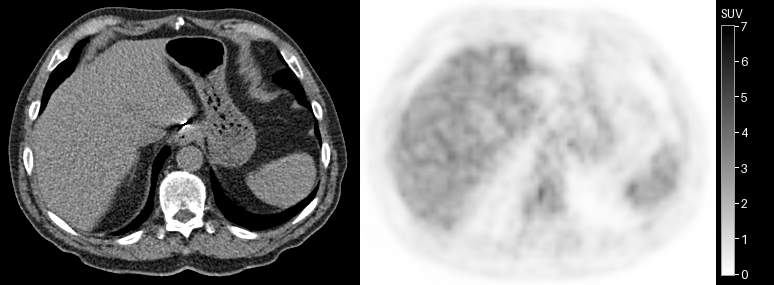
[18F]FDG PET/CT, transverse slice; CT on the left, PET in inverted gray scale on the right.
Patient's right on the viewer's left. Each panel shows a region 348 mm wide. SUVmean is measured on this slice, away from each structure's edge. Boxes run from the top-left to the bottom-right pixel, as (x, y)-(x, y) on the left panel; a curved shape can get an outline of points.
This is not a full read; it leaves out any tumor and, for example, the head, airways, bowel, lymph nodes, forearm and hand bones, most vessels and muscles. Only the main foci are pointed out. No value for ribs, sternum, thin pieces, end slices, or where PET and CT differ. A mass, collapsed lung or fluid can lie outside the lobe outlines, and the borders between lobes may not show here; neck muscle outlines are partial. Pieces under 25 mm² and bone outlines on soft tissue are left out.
Lower chest and upper abdomen.
[{"structure": "right adrenal", "location": "(130, 152)-(139, 177)"}, {"structure": "liver", "location": "(33, 38)-(194, 229)", "uptake": "mean SUV 2.4"}, {"structure": "lower lobe of the left lung", "location": "outline (212, 178) (226, 200) (246, 214) (257, 217) (276, 217) (316, 192) (313, 199) (283, 222) (266, 228) (250, 228) (233, 222) (223, 213) (215, 200) and outline (286, 69) (294, 73) (309, 106) (300, 102) (293, 89) (275, 79) (275, 73)"}, {"structure": "lower lobe of the right lung", "location": "outline (163, 150) (168, 150) (168, 152) (166, 153) (165, 159) (164, 159) (162, 161) (162, 163) (160, 164) (159, 169) (157, 170) (156, 176) (154, 177) (154, 179) (156, 180) (154, 181) (154, 188) (152, 189) (152, 206) (151, 207) (151, 209) (149, 210) (148, 216) (147, 216) (145, 219) (144, 219) (142, 222) (141, 222) (139, 225) (136, 227) (136, 228) (133, 228) (132, 226) (130, 226) (129, 228) (126, 230) (126, 231) (123, 231) (122, 233) (118, 233) (118, 232) (120, 232) (121, 230) (125, 229) (126, 227) (128, 227) (130, 224) (133, 222) (133, 221) (136, 220) (137, 218) (143, 213) (144, 209) (146, 208) (147, 203) (149, 202) (150, 192) (152, 191) (152, 186) (153, 185) (153, 169) (155, 168) (155, 163) (157, 162) (158, 157) (160, 156) (160, 153) (162, 152) and (43, 80)-(60, 106)"}, {"structure": "middle lobe of the right lung", "location": "outline (81, 41) (82, 46) (77, 51) (75, 48) (72, 50) (75, 53) (75, 62) (72, 64) (71, 71) (62, 79) (49, 80) (53, 70) (70, 56) (73, 47)"}, {"structure": "spleen", "location": "(247, 152)-(316, 206)", "uptake": "mean SUV 1.9, below the liver"}, {"structure": "stomach with its contents", "location": "(164, 35)-(256, 165)", "uptake": "mean SUV 1.1, below the liver"}, {"structure": "aorta", "location": "(177, 146)-(202, 171)", "uptake": "mean SUV 1.6, below the liver"}, {"structure": "IVC", "location": "(138, 127)-(162, 145)", "uptake": "mean SUV 2.2, similar to the liver"}, {"structure": "left paraspinal muscles", "location": "(192, 229)-(254, 256)", "uptake": "mean SUV 0.9"}, {"structure": "right paraspinal muscles", "location": "(124, 234)-(182, 257)", "uptake": "mean SUV 0.9"}, {"structure": "vertebra", "location": "(160, 172)-(205, 236) and (207, 225)-(212, 231)", "uptake": "mean SUV 2.1"}, {"structure": "right ribs", "location": "(49, 50)-(66, 69) and (30, 100)-(39, 119) and (24, 147)-(31, 172) and (47, 212)-(75, 234) and (117, 232)-(141, 243)"}, {"structure": "left ribs", "location": "(288, 57)-(302, 76) and (312, 101)-(320, 117) and (323, 143)-(329, 165) and (294, 198)-(317, 222) and (232, 227)-(257, 237)"}]